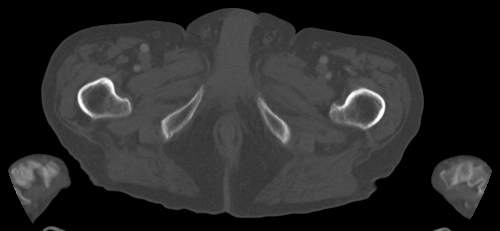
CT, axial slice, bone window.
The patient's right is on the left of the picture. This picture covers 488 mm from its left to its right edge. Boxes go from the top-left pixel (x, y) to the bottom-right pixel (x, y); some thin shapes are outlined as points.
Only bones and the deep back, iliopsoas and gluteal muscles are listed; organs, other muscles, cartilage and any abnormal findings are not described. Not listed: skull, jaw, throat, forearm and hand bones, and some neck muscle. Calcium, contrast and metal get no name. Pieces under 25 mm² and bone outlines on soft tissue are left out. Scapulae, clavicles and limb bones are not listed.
The slice passes through the pelvis.
| Structure | Location |
|---|---|
| left pelvic bone | (257, 94) to (290, 144) |
| right pelvic bone | outline (202, 85) (201, 101) (187, 124) (165, 139) (161, 134) (161, 120) (190, 102) |
| left gluteus maximus | (262, 143) to (364, 201) |
| right gluteus maximus | (98, 137) to (194, 194) |